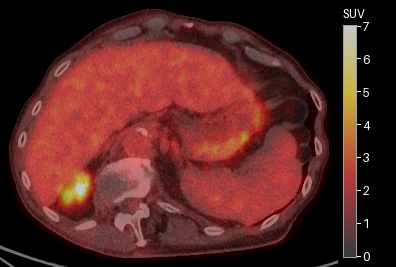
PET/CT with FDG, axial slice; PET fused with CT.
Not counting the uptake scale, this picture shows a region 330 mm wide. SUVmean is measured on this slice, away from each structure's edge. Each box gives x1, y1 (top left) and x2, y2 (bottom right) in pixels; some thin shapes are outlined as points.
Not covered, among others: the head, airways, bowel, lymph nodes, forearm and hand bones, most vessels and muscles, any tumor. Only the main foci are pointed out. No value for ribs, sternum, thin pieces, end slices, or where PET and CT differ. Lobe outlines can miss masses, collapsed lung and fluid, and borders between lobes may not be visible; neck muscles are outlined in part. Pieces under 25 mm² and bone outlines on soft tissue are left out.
Abdominal level.
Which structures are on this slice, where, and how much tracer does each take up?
[{"structure": "left adrenal gland", "location": "x1=171 y1=141 x2=183 y2=168"}, {"structure": "right adrenal gland", "location": "x1=99 y1=141 x2=109 y2=153"}, {"structure": "right kidney", "location": "x1=65 y1=172 x2=89 y2=199", "uptake": "SUVmean about 6.0"}, {"structure": "liver", "location": "x1=25 y1=41 x2=253 y2=204", "uptake": "SUVmean about 2.5"}, {"structure": "left lower lobe", "location": "x1=307 y1=100 x2=315 y2=133 and x1=304 y1=164 x2=306 y2=179 and x1=310 y1=140 x2=313 y2=150"}, {"structure": "spleen", "location": "x1=181 y1=126 x2=301 y2=224", "uptake": "SUVmean about 2.0"}, {"structure": "stomach", "location": "x1=179 y1=100 x2=260 y2=160", "uptake": "SUVmean about 2.4; within 1 cm of its outline or inside it: peak SUV 4.3 in this picture"}, {"structure": "aorta", "location": "x1=124 y1=128 x2=152 y2=156", "uptake": "SUVmean about 2.2"}, {"structure": "left deep back muscles", "location": "x1=145 y1=217 x2=201 y2=243", "uptake": "SUVmean about 0.7"}, {"structure": "right deep back muscles", "location": "x1=82 y1=227 x2=133 y2=248", "uptake": "SUVmean about 1.0"}, {"structure": "vertebrae (parts of two levels)", "location": "x1=104 y1=159 x2=140 y2=174 and x1=119 y1=180 x2=148 y2=199 and x1=121 y1=210 x2=147 y2=245 and x1=115 y1=215 x2=121 y2=227"}, {"structure": "right ribs", "location": "x1=55 y1=62 x2=69 y2=76 and x1=32 y1=102 x2=40 y2=114 and x1=18 y1=132 x2=25 y2=147 and x1=22 y1=172 x2=29 y2=188 and x1=44 y1=208 x2=58 y2=221 and x1=76 y1=221 x2=97 y2=228"}, {"structure": "left ribs", "location": "x1=311 y1=92 x2=321 y2=110 and x1=314 y1=138 x2=321 y2=155 and x1=302 y1=177 x2=310 y2=195 and x1=163 y1=204 x2=178 y2=211 and x1=261 y1=216 x2=276 y2=228 and x1=204 y1=227 x2=222 y2=234"}]
Increased uptake in or close to the right kidney lies at x1=61 y1=175 x2=89 y2=203; peak over SUV 7, where the scale ends.